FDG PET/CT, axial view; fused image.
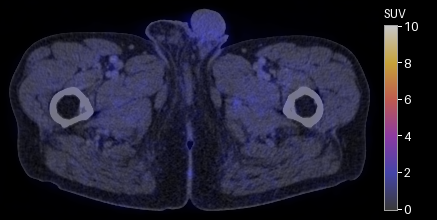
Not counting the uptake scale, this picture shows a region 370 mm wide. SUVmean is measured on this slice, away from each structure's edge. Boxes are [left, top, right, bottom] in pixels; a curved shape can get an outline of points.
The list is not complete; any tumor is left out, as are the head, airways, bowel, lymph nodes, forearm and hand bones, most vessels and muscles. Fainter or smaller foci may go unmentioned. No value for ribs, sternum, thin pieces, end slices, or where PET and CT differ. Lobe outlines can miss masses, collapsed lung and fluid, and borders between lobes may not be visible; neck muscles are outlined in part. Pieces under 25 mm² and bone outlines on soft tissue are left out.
Level of the upper thighs, below the pelvic bones.
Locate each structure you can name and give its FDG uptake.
| Structure | Location | Uptake |
|---|---|---|
| left gluteus maximus | [226, 138, 334, 192] | SUVmean 0.5 |
| right gluteus maximus | [45, 138, 150, 190] | SUVmean 0.5 |
| left femur | [283, 86, 323, 126] | SUVmean 0.5 |
| right femur | [50, 87, 93, 126] | SUVmean 0.4 |